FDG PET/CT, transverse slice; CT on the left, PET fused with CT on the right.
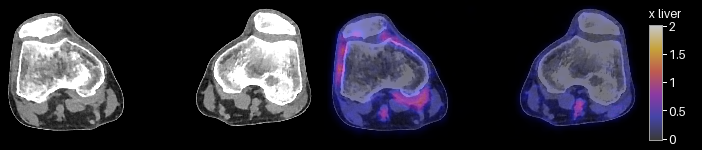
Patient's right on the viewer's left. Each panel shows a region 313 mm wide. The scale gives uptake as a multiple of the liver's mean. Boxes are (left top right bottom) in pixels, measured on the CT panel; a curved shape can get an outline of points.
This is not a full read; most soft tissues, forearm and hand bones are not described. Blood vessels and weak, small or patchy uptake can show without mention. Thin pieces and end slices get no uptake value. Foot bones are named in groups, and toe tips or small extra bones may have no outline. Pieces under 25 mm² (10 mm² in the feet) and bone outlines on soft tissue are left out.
Level of the knees.
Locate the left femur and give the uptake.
At (214 36 302 105); mean uptake 0.1 times the liver's.
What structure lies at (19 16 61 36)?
Right patella, mean uptake 0.3 times the liver's.
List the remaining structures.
Left patella: (255 13 296 35); mean uptake 0.1 times the liver's
Right femur: (17 37 104 102); mean uptake 0.1 times the liver's
A focus of increased uptake lies in the right knee region, next to the right femur, at (16 46 21 55); peak uptake 1.0 times the liver's mean. Focal uptake in the right knee region, next to the right femur, at (13 64 19 75): peak uptake 1.0 times the liver's mean. A focus of increased uptake lies in the right knee region, next to the right femur, at (83 91 102 106); peak uptake 1.0 times the liver's mean. Focal uptake in the right knee region, next to the right femur, at (71 94 78 99): peak uptake 0.9 times the liver's mean. Blood vessels and other physiologic uptake can look like this, as can disease.